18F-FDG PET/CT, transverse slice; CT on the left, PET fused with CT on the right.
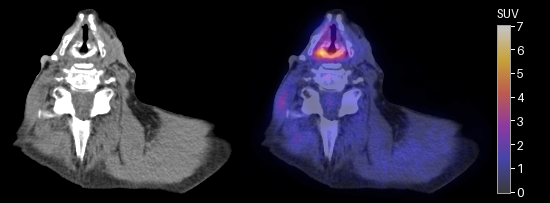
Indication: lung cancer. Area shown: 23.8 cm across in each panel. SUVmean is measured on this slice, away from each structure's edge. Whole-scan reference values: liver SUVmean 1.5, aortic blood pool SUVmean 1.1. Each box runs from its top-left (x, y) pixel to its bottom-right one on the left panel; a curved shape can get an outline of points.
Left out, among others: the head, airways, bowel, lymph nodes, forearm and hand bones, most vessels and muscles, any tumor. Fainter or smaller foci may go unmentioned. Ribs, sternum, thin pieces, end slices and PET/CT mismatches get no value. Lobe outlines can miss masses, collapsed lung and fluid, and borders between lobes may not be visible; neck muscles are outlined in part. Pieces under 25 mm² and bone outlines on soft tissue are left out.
The slice passes through the lower neck.
| Structure | Location | Uptake |
|---|---|---|
| left deep back muscles (part) | (87, 123) to (115, 163) | SUVmean 1.0 |
| right deep back muscles (part) | (47, 121) to (72, 162) | SUVmean 1.2 |
| vertebrae (parts of four levels) | (74, 64) to (90, 68) and (63, 67) to (102, 88) and (105, 78) to (113, 83) and (53, 87) to (75, 114) and (90, 89) to (113, 116) and (40, 112) to (53, 117) and (68, 117) to (89, 160) | SUVmean 1.3 |
There is a focus of increased uptake in the lower neck, near the midline, in front of the spine (peak SUV 5.5 in this picture), at (64, 38) to (99, 60).